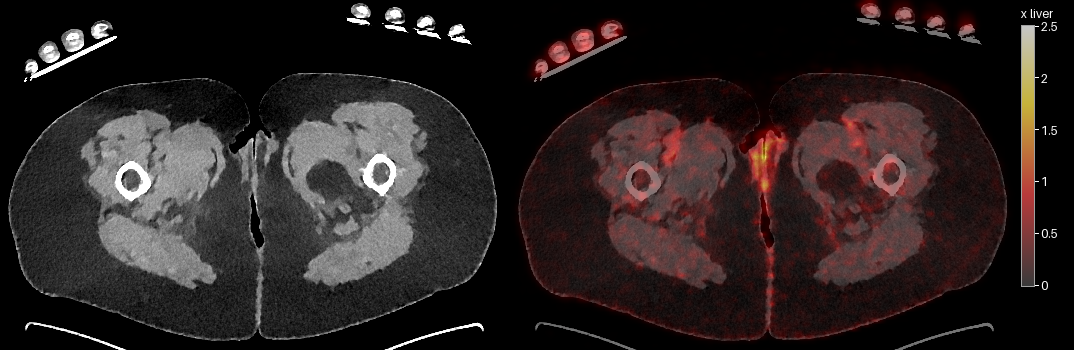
FDG PET/CT, axial slice; CT on the left, PET fused with CT on the right.
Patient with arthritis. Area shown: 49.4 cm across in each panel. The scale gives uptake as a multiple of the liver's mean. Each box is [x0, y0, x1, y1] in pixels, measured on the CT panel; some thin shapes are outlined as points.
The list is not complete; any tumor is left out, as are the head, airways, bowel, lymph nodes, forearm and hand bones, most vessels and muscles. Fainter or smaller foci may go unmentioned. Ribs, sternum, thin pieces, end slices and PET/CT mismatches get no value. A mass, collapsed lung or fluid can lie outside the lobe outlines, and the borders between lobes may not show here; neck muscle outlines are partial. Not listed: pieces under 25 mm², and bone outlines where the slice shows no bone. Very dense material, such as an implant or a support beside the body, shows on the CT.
Upper thighs.
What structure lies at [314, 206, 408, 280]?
Left gluteus maximus, mean uptake 0.2 times the liver's.
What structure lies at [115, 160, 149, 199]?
Right femur, mean uptake 0.3 times the liver's.
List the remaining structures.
Left femur: [364, 152, 397, 194]; mean uptake 0.4 times the liver's
Right gluteus maximus: [103, 216, 203, 279]; mean uptake 0.2 times the liver's